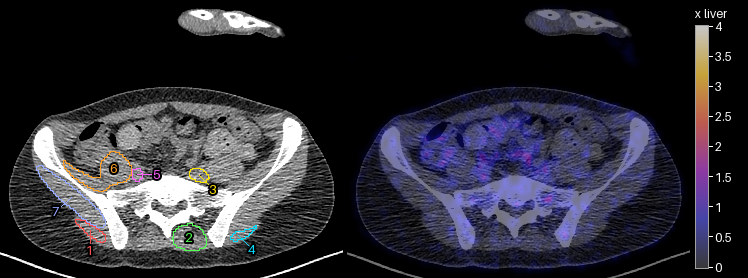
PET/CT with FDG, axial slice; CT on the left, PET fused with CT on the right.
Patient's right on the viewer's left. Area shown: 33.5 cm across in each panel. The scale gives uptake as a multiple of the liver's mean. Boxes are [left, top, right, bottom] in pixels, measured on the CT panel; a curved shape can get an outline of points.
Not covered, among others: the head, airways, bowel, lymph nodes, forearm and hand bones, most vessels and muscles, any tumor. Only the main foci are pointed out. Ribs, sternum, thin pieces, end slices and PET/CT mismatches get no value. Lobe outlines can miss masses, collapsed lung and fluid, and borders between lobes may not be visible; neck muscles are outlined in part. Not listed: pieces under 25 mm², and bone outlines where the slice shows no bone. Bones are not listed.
The slice passes through the pelvis.
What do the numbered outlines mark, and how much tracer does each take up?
1: right gluteus maximus
2: left deep back muscles, mean uptake 0.2 times the liver's
3: left iliac vein
4: left gluteus maximus
5: right iliac vein
6: right iliopsoas, mean uptake 0.4 times the liver's
7: right gluteus medius, mean uptake 0.2 times the liver's
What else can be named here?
Left iliac artery: [203, 163, 208, 168]
Right iliac artery: [132, 163, 139, 168]
Right deep back muscles: [130, 223, 162, 248]; mean uptake 0.2 times the liver's
Left gluteus medius: outline 301,148 305,152 305,170 296,188 252,227 235,230 233,222 247,200 282,171; mean uptake 0.2 times the liver's
Left iliopsoas: outline 278,139 280,150 274,164 245,187 233,188 228,182 210,176 207,170 216,157 231,156 239,160 240,175 245,176 253,166 269,156; mean uptake 0.3 times the liver's